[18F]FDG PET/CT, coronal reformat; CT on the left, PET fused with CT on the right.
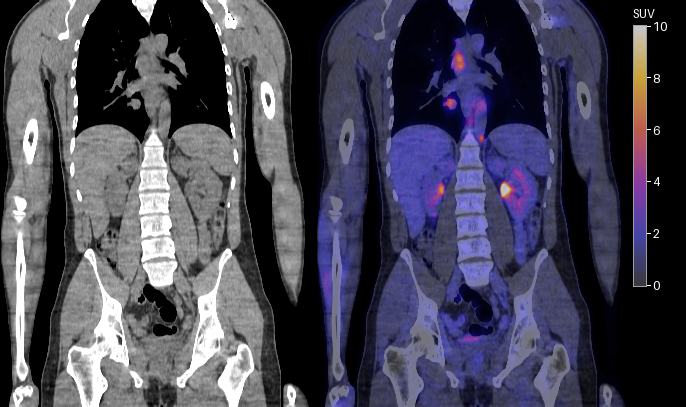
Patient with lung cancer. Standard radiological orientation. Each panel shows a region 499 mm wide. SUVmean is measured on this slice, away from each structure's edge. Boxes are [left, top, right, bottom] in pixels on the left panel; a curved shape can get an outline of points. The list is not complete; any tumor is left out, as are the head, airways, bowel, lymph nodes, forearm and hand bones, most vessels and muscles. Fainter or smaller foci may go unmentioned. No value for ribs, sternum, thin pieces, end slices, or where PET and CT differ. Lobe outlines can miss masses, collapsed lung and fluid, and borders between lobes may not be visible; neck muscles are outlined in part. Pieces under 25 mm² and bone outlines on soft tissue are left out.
The plane lies in the middle of the trunk.
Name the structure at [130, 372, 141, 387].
Right inferior pubic (ischiopubic) ramus and ischium.
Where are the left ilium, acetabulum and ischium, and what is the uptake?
Outline 225,249 229,249 231,255 221,270 214,302 215,315 222,336 220,339 214,339 210,342 209,346 213,349 213,353 201,366 195,368 184,382 183,387 179,387 176,383 177,375 187,370 191,364 194,340 200,320 198,298 206,295 217,280 219,261; SUVmean about 0.9.
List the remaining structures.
Left scapula: outline 218,0 226,0 227,11 235,21 233,29 231,27 225,27 225,11; SUVmean about 0.9
Right ribs: [132, 0, 134, 4] and [82, 16, 87, 25] and [74, 40, 78, 50] and [72, 60, 76, 69] and [71, 79, 74, 88] and [74, 96, 76, 108] and [73, 116, 76, 129] and [70, 139, 73, 152] and [70, 163, 73, 176] and [77, 191, 80, 201]
Spleen: [173, 125, 231, 174]; SUVmean about 1.5, below the liver
Right lower lobe: [76, 70, 148, 139] and [132, 93, 140, 99] and [132, 72, 137, 76]; SUVmean about 0.5, well below the liver
Left iliac vein: [173, 272, 189, 294]; SUVmean about 1.5, below the liver
Left upper lobe: [150, 0, 224, 73]; SUVmean about 0.3, well below the liver
Left humerus: [261, 82, 274, 118]; SUVmean about 0.3
Left psoas: [168, 174, 195, 264]; SUVmean about 0.6
Right femur: [66, 332, 117, 406]; SUVmean about 0.5
Right ilium and acetabulum: outline 87,249 91,249 93,253 104,288 120,305 119,318 128,360 126,366 123,362 113,359 110,355 115,350 115,340 108,334 96,334 94,331 101,318 102,295 93,267 84,255; SUVmean about 0.9
Liver: [75, 125, 134, 238]; SUVmean about 2.0
Left iliopsoas: [195, 258, 217, 294]; SUVmean about 0.6
Left kidney: [172, 156, 221, 217]; SUVmean about 2.8, above the liver
Pulmonary artery: [169, 54, 185, 71]
Left femur: [218, 344, 252, 406] and [204, 335, 220, 353]; SUVmean about 0.5
Right upper lobe: [76, 0, 148, 83]; SUVmean about 0.3, well below the liver
Left gluteus minimus: outline 219,298 233,333 234,338 231,341 225,334 219,315; SUVmean about 1.1
Left gluteus medius: [221, 258, 259, 343]; SUVmean about 0.7
Right gluteus medius: [60, 260, 93, 350]; SUVmean about 1.0
Right scapula: outline 68,0 75,1 67,14 67,38 59,39 58,35 64,32 66,29 65,18 66,12 69,8
Vertebrae (parts of 9 levels): [136, 0, 153, 15] and [143, 14, 150, 20] and [146, 132, 160, 145] and [141, 147, 165, 166] and [139, 170, 168, 188] and [139, 193, 168, 213] and [140, 216, 170, 236] and [141, 237, 173, 260] and [143, 261, 176, 285]; SUVmean about 1.6
Right gluteus minimus: outline 94,288 97,289 100,296 100,317 88,338 80,345 76,345 90,318; SUVmean about 1.2
Left lower lobe: [169, 67, 231, 136]; SUVmean about 0.5, well below the liver
Right iliac vein: [132, 274, 143, 292]
Left atrium: [135, 77, 156, 101]
Aorta: [157, 98, 170, 138] and [155, 33, 167, 53]; SUVmean about 1.9 away from the focus, similar to the liver
Left ribs: [204, 4, 211, 13] and [215, 25, 220, 34] and [222, 46, 226, 55] and [225, 65, 229, 74] and [226, 82, 231, 94] and [228, 104, 231, 115] and [230, 125, 234, 138] and [233, 151, 237, 162] and [231, 179, 234, 188]
Right adrenal gland: [129, 146, 137, 153]
Right iliopsoas: [96, 181, 140, 302]; SUVmean about 0.5
Right kidney: [104, 170, 123, 215] and [121, 158, 137, 174]; SUVmean about 2.7, above the liver
Right humerus: [23, 118, 37, 164] and [15, 196, 25, 210]; SUVmean about 0.4
Increased uptake in or close to the left kidney lies at [183, 181, 198, 199], [198, 170, 204, 178] and [200, 202, 203, 206]; highest among them: peak over SUV 10, where the scale ends. Increased uptake in or close to the right kidney lies at [117, 182, 128, 199]; peak SUV 7.7 in this picture.
There is a focus of increased uptake in the chest, near the midline (peak SUV 7.0 in this picture), at [135, 49, 148, 71]. Focal uptake at the edge of the aorta, at [163, 135, 167, 141]: peak SUV 7.0 in this picture. Focal uptake in the chest, right of the midline, next to the right lower lobe, at [127, 98, 137, 108]: peak SUV 6.4 in this picture. A focus of increased uptake lies in the chest, near the midline, next to the right lower lobe and the aorta, at [148, 112, 155, 124]; peak SUV 3.8 in this picture.
Further areas of uptake in the abdomen or pelvis: [149, 337, 154, 339]; peak SUV 4.2 in this picture.